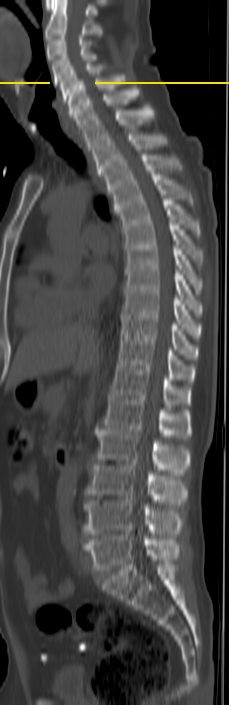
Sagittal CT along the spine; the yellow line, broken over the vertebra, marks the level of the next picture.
Level: C5.
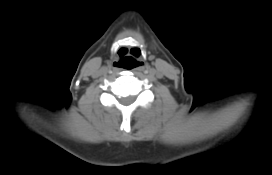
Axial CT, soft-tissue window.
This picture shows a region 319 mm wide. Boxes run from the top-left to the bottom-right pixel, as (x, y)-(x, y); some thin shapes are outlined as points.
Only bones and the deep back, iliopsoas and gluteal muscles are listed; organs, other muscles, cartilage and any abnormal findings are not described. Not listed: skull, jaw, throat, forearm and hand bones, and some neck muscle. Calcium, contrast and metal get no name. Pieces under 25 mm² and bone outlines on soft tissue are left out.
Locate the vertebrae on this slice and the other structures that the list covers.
Labeled structures:
Part of C4: (122, 71)-(130, 74)
C5 vertebra: (101, 75)-(151, 96)
Part of C6: outline (147, 90) (151, 92) (152, 99) (135, 106) (129, 116) (128, 131) (120, 128) (123, 113) (116, 104) (113, 102) (105, 105) (100, 98) (105, 93) (120, 105) (128, 107)
Left deep back muscles (part): (134, 112)-(153, 133)
Right deep back muscles (part): (101, 115)-(116, 132)